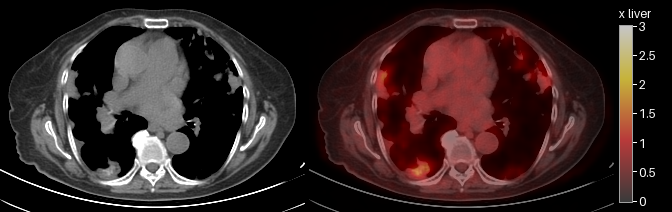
18F-FDG PET/CT, axial slice; left: CT; right: fused PET/CT.
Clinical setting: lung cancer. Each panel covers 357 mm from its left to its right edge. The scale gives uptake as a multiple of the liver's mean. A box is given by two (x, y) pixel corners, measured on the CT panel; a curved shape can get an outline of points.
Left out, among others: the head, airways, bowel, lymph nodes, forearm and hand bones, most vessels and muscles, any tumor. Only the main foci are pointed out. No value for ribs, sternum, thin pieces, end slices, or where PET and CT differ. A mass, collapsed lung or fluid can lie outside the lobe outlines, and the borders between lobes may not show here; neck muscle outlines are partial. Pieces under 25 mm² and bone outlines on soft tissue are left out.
The slice passes through the chest.
[{"structure": "lower lobe of the left lung", "location": "(173, 112)-(241, 175)", "uptake": "about 0.2 x liver"}, {"structure": "upper lobe of the left lung", "location": "(183, 41)-(242, 116) and (166, 28)-(184, 34)", "uptake": "about 0.3 x liver"}, {"structure": "left atrium", "location": "(140, 93)-(168, 113)"}, {"structure": "aorta", "location": "(116, 43)-(146, 74) and (166, 131)-(189, 153)", "uptake": "about 0.8 x liver"}, {"structure": "pulmonary artery", "location": "(147, 40)-(176, 80) and (128, 91)-(134, 97)", "uptake": "about 0.7 x liver"}, {"structure": "left paraspinal muscles", "location": "(157, 179)-(180, 190)"}, {"structure": "right paraspinal muscles", "location": "(127, 179)-(149, 190)"}, {"structure": "left scapula", "location": "(240, 117)-(265, 150)"}, {"structure": "right scapula", "location": "(45, 121)-(70, 158)"}, {"structure": "sternum", "location": "(145, 19)-(168, 27)"}, {"structure": "vertebrae (parts of two levels)", "location": "(141, 162)-(150, 174) and (156, 164)-(164, 174) and (141, 174)-(162, 184)"}, {"structure": "right ribs", "location": "(70, 46)-(83, 61) and (61, 71)-(66, 84) and (63, 96)-(67, 112) and (68, 128)-(79, 162) and outline (135, 160) (138, 163) (138, 169) (124, 183) (106, 184) (93, 179) (93, 177) (105, 180) (120, 179) (134, 167)"}, {"structure": "left ribs", "location": "(233, 59)-(242, 76) and (243, 87)-(248, 98) and (242, 106)-(247, 122) and (226, 134)-(239, 164) and outline (168, 159) (170, 160) (170, 166) (178, 175) (185, 179) (196, 181) (197, 183) (189, 184) (175, 180) (166, 169) (165, 164)"}]
Focal uptake in the chest, right of the midline, at (105, 165)-(118, 174): up to 1.6 x liver.